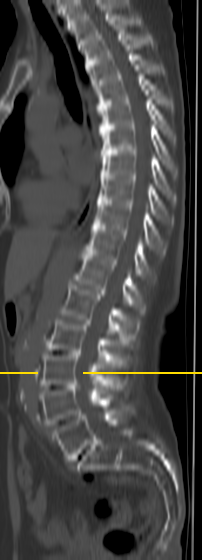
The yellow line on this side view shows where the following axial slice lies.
The line crosses the L3 vertebral body.
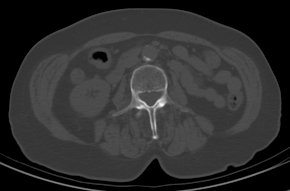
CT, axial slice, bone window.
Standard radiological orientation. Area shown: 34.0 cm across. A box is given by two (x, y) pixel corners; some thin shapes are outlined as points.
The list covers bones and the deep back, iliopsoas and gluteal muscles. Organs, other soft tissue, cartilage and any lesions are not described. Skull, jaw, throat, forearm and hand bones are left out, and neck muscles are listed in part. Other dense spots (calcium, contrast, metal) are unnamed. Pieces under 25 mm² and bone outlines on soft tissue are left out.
The L3 vertebra is at outline (144, 65) (152, 65) (163, 71) (167, 82) (166, 95) (174, 103) (165, 103) (155, 110) (156, 138) (152, 136) (146, 109) (133, 107) (114, 115) (131, 102) (130, 81) (133, 71) and (178, 106)-(186, 111). Left paraspinal muscles: (160, 112)-(202, 154). Right paraspinal muscles: (103, 117)-(148, 156). Left psoas muscle: (171, 75)-(185, 102). The right psoas muscle is at (114, 83)-(124, 104).